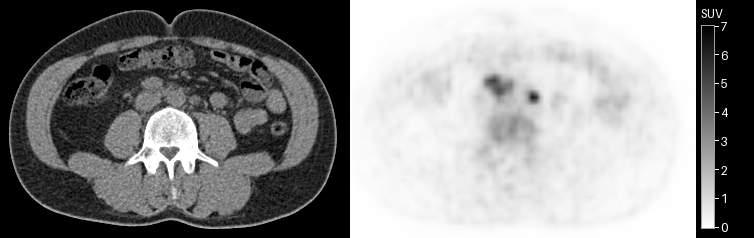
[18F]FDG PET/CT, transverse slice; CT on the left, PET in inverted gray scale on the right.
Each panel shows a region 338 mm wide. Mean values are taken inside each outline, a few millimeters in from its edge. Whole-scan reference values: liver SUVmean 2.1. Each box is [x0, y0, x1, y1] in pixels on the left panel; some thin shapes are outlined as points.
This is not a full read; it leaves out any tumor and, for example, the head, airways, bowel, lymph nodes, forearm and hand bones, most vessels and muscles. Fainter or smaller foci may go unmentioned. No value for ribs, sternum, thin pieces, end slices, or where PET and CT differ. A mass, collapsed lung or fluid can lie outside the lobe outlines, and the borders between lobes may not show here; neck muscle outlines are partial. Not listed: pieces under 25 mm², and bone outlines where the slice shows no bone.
Abdominal level.
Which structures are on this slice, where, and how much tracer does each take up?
Anatomy and uptake:
Aorta: [166, 88, 185, 106]; SUVmean about 2.6, above the liver
Inferior vena cava: [136, 91, 159, 110]
Left deep back muscles: [179, 165, 247, 214]; SUVmean about 0.5
Right deep back muscles: [96, 168, 167, 212]; SUVmean about 0.7
Left psoas: [197, 113, 233, 155]; SUVmean about 0.6
Right psoas: [105, 111, 141, 155]; SUVmean about 0.7
Vertebra: [128, 109, 217, 178]; SUVmean about 1.9
Further areas of uptake in the abdomen or pelvis: [137, 77, 154, 94]; peak SUV 5.2 in this picture.